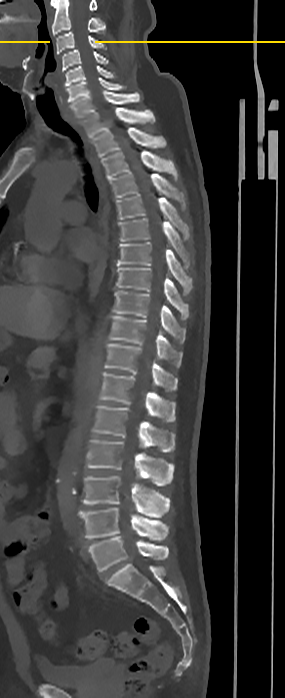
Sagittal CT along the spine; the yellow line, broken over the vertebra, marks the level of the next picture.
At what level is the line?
The slice is at C3.
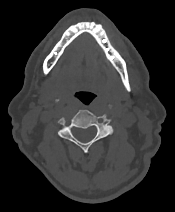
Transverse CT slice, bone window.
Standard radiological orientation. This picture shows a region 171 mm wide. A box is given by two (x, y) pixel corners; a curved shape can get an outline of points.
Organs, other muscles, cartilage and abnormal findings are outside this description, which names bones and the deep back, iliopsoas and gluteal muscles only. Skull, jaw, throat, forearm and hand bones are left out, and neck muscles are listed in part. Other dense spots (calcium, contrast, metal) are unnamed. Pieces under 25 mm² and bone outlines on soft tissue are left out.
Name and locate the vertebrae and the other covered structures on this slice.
C3 vertebra: (58, 109)-(112, 152) and (58, 118)-(65, 125)